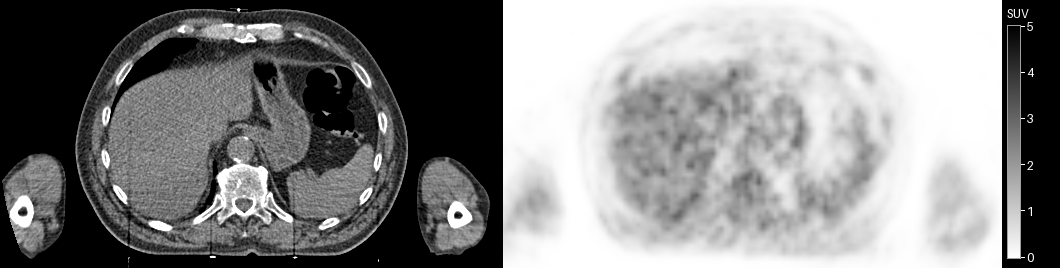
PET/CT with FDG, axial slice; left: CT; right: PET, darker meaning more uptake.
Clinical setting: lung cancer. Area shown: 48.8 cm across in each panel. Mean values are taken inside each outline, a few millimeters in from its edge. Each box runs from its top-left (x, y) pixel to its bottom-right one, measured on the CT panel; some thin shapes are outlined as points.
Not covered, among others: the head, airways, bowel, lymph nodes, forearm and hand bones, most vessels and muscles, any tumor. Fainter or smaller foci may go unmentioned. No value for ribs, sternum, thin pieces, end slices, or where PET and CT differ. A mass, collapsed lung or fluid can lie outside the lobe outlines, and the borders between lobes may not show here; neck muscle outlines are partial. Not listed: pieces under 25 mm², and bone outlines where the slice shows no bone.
Lower chest and upper abdomen.
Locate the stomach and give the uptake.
At (254, 61) to (310, 171); SUVmean 1.6, below the liver.
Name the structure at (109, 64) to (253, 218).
Liver, SUVmean 2.0.
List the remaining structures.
Right lower lobe: (208, 184) to (214, 200)
Right deep back muscles: (184, 221) to (239, 242); SUVmean 1.2
Right ribs: (115, 64) to (131, 85) and (103, 107) to (110, 125) and (103, 150) to (108, 168) and (114, 186) to (126, 203) and (193, 195) to (222, 223) and (151, 221) to (171, 229)
Left humerus: (448, 201) to (471, 228); SUVmean 0.7
Spleen: (286, 146) to (373, 217); SUVmean 1.8, similar to the liver
Right humerus: (10, 195) to (32, 227); SUVmean 1.4
Left deep back muscles: (249, 221) to (297, 243); SUVmean 1.3
Aorta: (228, 136) to (254, 160); SUVmean 1.7, similar to the liver
Sternum: (234, 25) to (256, 42)
Vertebra: (217, 164) to (271, 223); SUVmean 2.0
Left ribs: (354, 64) to (370, 88) and (378, 113) to (385, 134) and (374, 155) to (380, 171) and (360, 189) to (371, 205) and (265, 193) to (291, 220) and (318, 218) to (337, 228)
Inferior vena cava: (206, 124) to (220, 140)
Right middle lobe: outline (183, 38) (196, 41) (190, 48) (177, 52) (162, 69) (140, 78) (118, 94) (124, 79) (144, 55) (167, 39); SUVmean 0.4, well below the liver